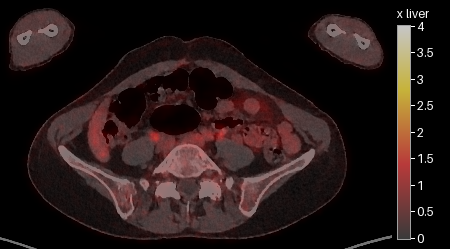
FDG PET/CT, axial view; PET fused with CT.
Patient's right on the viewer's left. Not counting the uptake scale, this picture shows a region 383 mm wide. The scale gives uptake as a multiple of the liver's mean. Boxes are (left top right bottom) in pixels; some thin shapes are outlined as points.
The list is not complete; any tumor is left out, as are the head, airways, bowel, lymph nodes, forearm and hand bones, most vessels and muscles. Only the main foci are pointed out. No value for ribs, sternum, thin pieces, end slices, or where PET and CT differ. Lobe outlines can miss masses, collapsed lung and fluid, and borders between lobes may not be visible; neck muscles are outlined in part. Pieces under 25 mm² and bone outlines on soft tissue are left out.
Lower abdomen, at the iliac crests.
On this slice:
- Liver: (88 103 107 160); mean uptake on this slice 0.8 times the whole liver's mean
- Left iliac artery: (201 127 214 141)
- Right iliac artery: (158 131 166 139)
- Left iliac vein: (181 133 205 146)
- Right iliac vein: (156 136 172 152)
- Left deep back muscles: (193 201 238 230); mean uptake 0.2 times the liver's
- Right deep back muscles: (136 194 183 230); mean uptake 0.2 times the liver's
- Left gluteus medius: (270 185 279 192)
- Right gluteus medius: (78 171 108 196)
- Left psoas: (216 137 251 167); mean uptake 0.2 times the liver's
- Right psoas: (123 136 154 164); mean uptake 0.2 times the liver's
- Left ilium: outline 311,147 315,147 315,155 304,168 271,183 249,218 240,214 243,178 273,172; mean uptake 0.4 times the liver's
- Right ilium: outline 58,144 63,144 88,166 130,182 133,211 127,220 118,214 107,187 93,175 68,165 59,154; mean uptake 0.4 times the liver's
- Sacrum: (223 176 235 191) and (137 179 150 191)
- Vertebra: (157 146 215 178) and (161 187 176 198) and (200 187 215 200); mean uptake 0.5 times the liver's